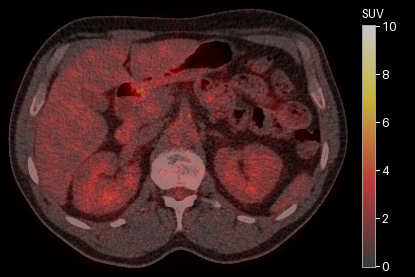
18F-FDG PET/CT, transverse slice; PET fused with CT.
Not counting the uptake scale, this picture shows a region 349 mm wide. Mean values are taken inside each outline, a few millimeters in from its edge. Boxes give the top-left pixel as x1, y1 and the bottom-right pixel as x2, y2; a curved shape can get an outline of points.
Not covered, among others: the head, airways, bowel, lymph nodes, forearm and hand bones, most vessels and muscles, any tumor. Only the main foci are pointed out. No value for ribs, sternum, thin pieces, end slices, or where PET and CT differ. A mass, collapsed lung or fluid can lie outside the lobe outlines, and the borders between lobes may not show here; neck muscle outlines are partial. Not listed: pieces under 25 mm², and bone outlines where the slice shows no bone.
The slice passes through the abdomen.
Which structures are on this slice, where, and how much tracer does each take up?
On this slice:
Left adrenal gland: x1=210 y1=131 x2=221 y2=136
Gallbladder: x1=83 y1=91 x2=109 y2=110; SUVmean about 1.5, below the liver
Left kidney: x1=214 y1=143 x2=281 y2=202; SUVmean about 2.2, above the liver
Right kidney: x1=73 y1=151 x2=138 y2=213; SUVmean about 2.5, above the liver
Liver: outline 96,39 123,40 130,45 189,39 198,44 169,67 139,76 131,73 128,53 123,63 130,77 127,81 101,93 82,92 82,99 106,122 106,138 73,171 66,198 59,204 43,184 37,170 34,151 37,123 62,66 80,43; SUVmean about 1.8
Pancreas: x1=136 y1=88 x2=170 y2=124; SUVmean about 1.9, similar to the liver
Spleen: x1=271 y1=174 x2=309 y2=212; SUVmean about 1.5, below the liver
Stomach: outline 211,39 226,40 235,48 235,58 223,68 195,78 167,82 144,93 128,84 131,77 169,68 184,59 199,43; SUVmean about 1.4; in or next to it: peak SUV 4.6 in this picture
Aorta: x1=168 y1=119 x2=196 y2=144; SUVmean about 1.8, similar to the liver
Inferior vena cava: x1=137 y1=123 x2=159 y2=142; SUVmean about 1.3, below the liver
Left deep back muscles: x1=185 y1=206 x2=258 y2=248; SUVmean about 0.7
Right deep back muscles: x1=96 y1=209 x2=173 y2=253; SUVmean about 0.6
Left psoas: x1=205 y1=177 x2=213 y2=190
Right psoas: x1=144 y1=177 x2=153 y2=193
Vertebra: x1=151 y1=154 x2=204 y2=188 and outline 191,196 195,198 192,200 192,204 183,209 181,228 176,230 176,211 167,205 165,199 167,197 176,202 181,202; SUVmean about 1.6
Right ribs: x1=31 y1=99 x2=42 y2=113 and x1=28 y1=157 x2=36 y2=182 and x1=67 y1=217 x2=89 y2=227 and x1=110 y1=219 x2=124 y2=225
Left ribs: x1=312 y1=88 x2=324 y2=107 and x1=321 y1=142 x2=327 y2=167 and x1=277 y1=205 x2=295 y2=219 and x1=239 y1=216 x2=253 y2=222